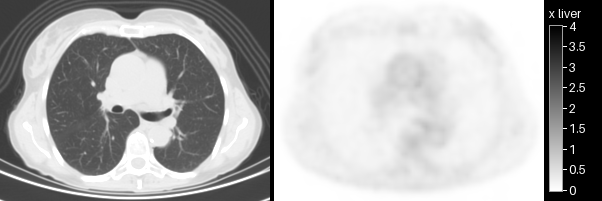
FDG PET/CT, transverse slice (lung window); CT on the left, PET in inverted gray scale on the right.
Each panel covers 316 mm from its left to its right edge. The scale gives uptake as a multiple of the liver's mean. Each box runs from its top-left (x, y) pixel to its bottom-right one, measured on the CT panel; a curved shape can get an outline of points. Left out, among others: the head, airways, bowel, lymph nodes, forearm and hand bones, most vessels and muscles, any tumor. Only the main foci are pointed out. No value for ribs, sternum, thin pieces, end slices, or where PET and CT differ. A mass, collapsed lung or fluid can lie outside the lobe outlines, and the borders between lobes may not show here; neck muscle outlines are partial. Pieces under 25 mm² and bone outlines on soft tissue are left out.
Chest.
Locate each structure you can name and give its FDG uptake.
Outlined structures:
Lower lobe of the left lung: (154, 119) to (222, 171); about 0.2 x liver
Lower lobe of the right lung: (54, 110) to (139, 175); about 0.2 x liver
Upper lobe of the left lung: (132, 34) to (224, 121); about 0.2 x liver
Upper lobe of the right lung: (46, 33) to (135, 139); about 0.2 x liver
Aorta: (113, 55) to (142, 86) and (149, 125) to (169, 146); about 0.6 x liver
Pulmonary artery: (104, 64) to (164, 107) and (167, 118) to (174, 126); about 0.7 x liver
Left paraspinal muscles: (143, 175) to (168, 187)
Right paraspinal muscles: (113, 175) to (135, 187)
Left scapula: (222, 119) to (246, 151)
Right scapula: (23, 122) to (49, 156)
Sternum: (119, 25) to (144, 36)
Vertebrae (parts of two levels): outline (136, 133) (146, 139) (147, 160) (163, 176) (149, 171) (141, 174) (130, 171) (114, 179) (114, 174) (128, 161) (127, 143) and (137, 180) to (140, 188); about 0.8 x liver
Right ribs: (66, 30) to (84, 46) and (42, 80) to (48, 99) and (43, 119) to (48, 135) and (53, 148) to (63, 165) and outline (125, 155) (125, 162) (115, 169) (109, 178) (105, 180) (82, 179) (84, 176) (102, 176) (107, 174) (122, 161)
Left ribs: (179, 31) to (203, 51) and (220, 77) to (227, 94) and (224, 109) to (228, 124) and (212, 139) to (220, 157) and outline (151, 155) (162, 167) (169, 171) (181, 174) (191, 172) (195, 174) (184, 178) (171, 176) (163, 172) (150, 161)